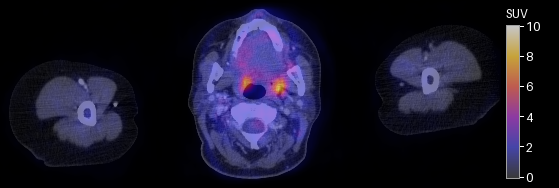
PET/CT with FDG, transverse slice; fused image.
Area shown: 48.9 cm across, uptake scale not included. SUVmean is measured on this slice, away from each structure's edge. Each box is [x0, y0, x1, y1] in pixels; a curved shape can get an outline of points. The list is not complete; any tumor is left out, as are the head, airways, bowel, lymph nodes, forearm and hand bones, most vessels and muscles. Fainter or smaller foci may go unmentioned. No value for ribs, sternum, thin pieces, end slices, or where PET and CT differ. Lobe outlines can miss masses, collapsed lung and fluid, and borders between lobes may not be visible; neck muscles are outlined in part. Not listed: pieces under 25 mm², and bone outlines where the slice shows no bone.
Level of the upper cervical spine.
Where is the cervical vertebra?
At [232, 103, 272, 122] and [244, 134, 260, 148].
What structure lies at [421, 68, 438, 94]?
Left humerus, mean SUV 1.1.
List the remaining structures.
Right humerus: [78, 101, 95, 125]; mean SUV 1.5
There is a focus of increased uptake at the level of the upper neck, left of the midline, in front of the spine (SUV up to 8.4 here), at [270, 75, 287, 95]. Focal uptake at the level of the upper neck, near the midline, in front of the spine, at [240, 72, 254, 91]: SUV up to 7.3 here.